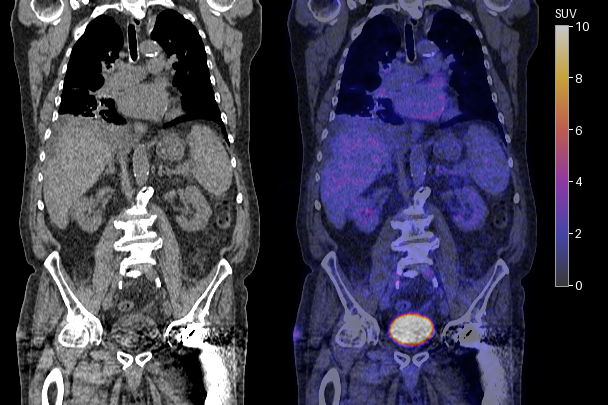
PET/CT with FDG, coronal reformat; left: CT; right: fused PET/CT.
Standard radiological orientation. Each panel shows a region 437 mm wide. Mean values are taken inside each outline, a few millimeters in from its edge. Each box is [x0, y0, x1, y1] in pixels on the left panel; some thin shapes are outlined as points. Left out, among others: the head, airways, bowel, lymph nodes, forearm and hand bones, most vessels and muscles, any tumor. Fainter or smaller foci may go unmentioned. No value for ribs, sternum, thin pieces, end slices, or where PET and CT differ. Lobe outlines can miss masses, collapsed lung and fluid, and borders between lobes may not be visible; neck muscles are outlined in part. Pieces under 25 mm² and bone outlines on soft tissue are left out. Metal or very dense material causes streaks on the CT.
The plane lies in the middle of the trunk.
Left adrenal: [158, 163, 170, 177]. The right adrenal is at [103, 161, 114, 175]. Bladder, [111, 313, 155, 344], peak above the display maximum of SUV 10. The left kidney is at [176, 186, 210, 230], mean SUV 2.0. Right kidney, [71, 197, 100, 231], mean SUV 2.2. Liver [43, 122, 113, 228]: mean SUV 2.1. Lower lobe of the left lung: outline 198,112 219,114 228,143 222,127 209,117 190,117 189,119 181,119 165,125 173,120 183,118 186,114 197,114. The middle lobe of the right lung is at [59, 90, 94, 113] and [104, 99, 119, 123] and [85, 112, 92, 115], mean SUV 0.6. Upper lobe of the left lung [151, 9, 219, 113]: mean SUV 0.5. Upper lobe of the right lung [62, 15, 122, 93]: mean SUV 0.7. Pancreas: [176, 167, 188, 173]. Spleen [189, 126, 231, 194]: mean SUV 1.7. Stomach with its contents [156, 131, 183, 160]: mean SUV 1.5. The heart muscle is at [166, 99, 179, 117]. Left atrium [118, 84, 166, 117]: mean SUV 2.1. The aorta is at [133, 144, 149, 185] and [140, 41, 158, 53], mean SUV 1.5. Left iliac vein, [145, 268, 156, 280] and [162, 300, 171, 316], mean SUV 2.0. Right iliac vein, outline 117,270 121,276 112,291 110,306 106,310 103,310 103,298 111,290 112,277, mean SUV 1.8. Pulmonary artery [107, 66, 144, 87] and [147, 58, 163, 72]: mean SUV 1.6. Left gluteus medius, [220, 277, 232, 323], mean SUV 0.8. Right gluteus medius [34, 272, 48, 329]: mean SUV 0.7. Left gluteus minimus, [209, 289, 220, 325], mean SUV 0.8. Right gluteus minimus [51, 281, 62, 323]: mean SUV 0.6. Left iliopsoas muscle, outline 161,212 165,216 177,244 179,271 184,287 191,287 208,274 214,264 216,266 212,282 183,316 174,316 166,290 166,283 162,276 162,232 157,224 157,217, mean SUV 1.0. Right iliopsoas muscle outline 108,221 111,221 116,234 114,236 114,267 109,282 100,298 100,303 95,312 91,314 70,290 63,274 66,274 77,285 87,287 90,284 95,267 96,246 and [64, 352, 73, 366]: mean SUV 1.1. The left pelvic bone is at outline 221,259 225,259 228,262 230,273 218,283 213,292 207,312 202,317 202,325 196,331 188,334 192,339 190,344 174,342 170,346 168,342 163,340 170,322 182,319 189,314 198,298 216,276 217,266, mean SUV 0.9. Left pubis, [135, 351, 151, 366], mean SUV 1.2. Right iliac bone and acetabulum outline 53,251 57,253 58,269 66,286 78,300 78,303 99,321 101,342 95,344 90,340 89,334 86,333 85,329 78,325 69,325 67,323 67,306 57,283 44,263: mean SUV 1.0. Right pubis [116, 351, 131, 368]: mean SUV 1.2. The right clavicle is at [78, 0, 87, 3]. Left femur, [205, 386, 221, 404], mean SUV 0.5. The right femur is at [58, 322, 88, 348] and [42, 367, 63, 404], mean SUV 0.7. The left humerus is at [206, 0, 235, 12], mean SUV 0.6. Right humerus, [31, 0, 63, 21], mean SUV 0.6. Left scapula: [211, 9, 219, 14]. Right scapula: [70, 0, 78, 8] and [53, 19, 59, 23]. Vertebrae (parts of six levels) [122, 0, 143, 16] and [138, 15, 143, 18] and [128, 193, 148, 213] and [115, 216, 155, 241] and [117, 238, 161, 267] and [126, 270, 139, 276]: mean SUV 1.5. Right ribs: [111, 4, 121, 10] and [91, 6, 108, 18] and [75, 24, 85, 38] and [67, 49, 70, 55] and [62, 64, 66, 72] and [59, 81, 62, 89] and [56, 97, 59, 106] and [53, 112, 56, 121] and [44, 129, 48, 140] and [40, 152, 43, 160] and [38, 174, 41, 181] and [37, 201, 42, 209]. Left ribs: [152, 0, 173, 6] and [183, 15, 193, 21] and [198, 30, 204, 36] and [205, 47, 210, 53] and [206, 60, 212, 68] and [211, 77, 214, 85] and [214, 94, 219, 102] and [221, 112, 226, 123] and [228, 135, 232, 141] and [232, 157, 235, 166] and [237, 193, 240, 201].
Focal uptake in the chest, right of the midline, at [103, 88, 107, 93]: SUV up to 3.4 here.